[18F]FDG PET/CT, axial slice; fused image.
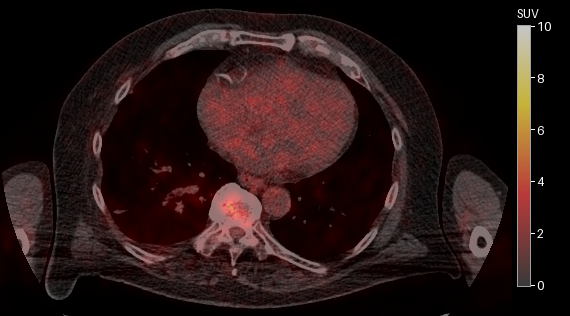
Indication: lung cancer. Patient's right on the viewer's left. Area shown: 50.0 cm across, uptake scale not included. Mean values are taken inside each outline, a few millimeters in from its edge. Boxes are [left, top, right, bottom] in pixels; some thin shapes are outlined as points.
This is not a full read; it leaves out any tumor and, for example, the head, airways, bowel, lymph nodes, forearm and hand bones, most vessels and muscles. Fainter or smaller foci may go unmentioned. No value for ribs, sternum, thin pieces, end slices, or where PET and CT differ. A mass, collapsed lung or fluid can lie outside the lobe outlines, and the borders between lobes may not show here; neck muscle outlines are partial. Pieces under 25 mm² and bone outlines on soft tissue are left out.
Thoracic level.
Lower lobe of the left lung [271, 165, 390, 259]: mean SUV 0.6. Lower lobe of the right lung, [101, 114, 234, 243], mean SUV 0.6. The middle lobe of the right lung is at [117, 51, 227, 144], mean SUV 0.4. Upper lobe of the left lung [335, 69, 393, 167]: mean SUV 0.4. Heart muscle, outline 320,80 342,83 353,95 353,130 330,164 319,170 295,171 289,165 291,163 314,159 338,138 346,121 345,97 334,88 320,88 290,113 266,119 262,124 261,115 295,89, mean SUV 1.3. Left atrium, [235, 131, 288, 170], mean SUV 1.6. Right atrium, [195, 79, 253, 150], mean SUV 1.6. Left ventricle, [263, 89, 345, 164], mean SUV 1.6. The right ventricle is at [234, 60, 322, 114], mean SUV 1.6. Aorta, [261, 186, 290, 216], mean SUV 1.5. The left paraspinal muscles are at [240, 254, 297, 285], mean SUV 0.5. Right paraspinal muscles [172, 252, 227, 278]: mean SUV 0.7. Left humerus [469, 225, 492, 256]: mean SUV 0.4. The right humerus is at [16, 229, 28, 247]. Sternum: [237, 29, 284, 48]. Vertebrae (parts of two levels): [212, 187, 258, 216] and [256, 207, 260, 216] and outline 230,220 241,220 242,224 249,222 257,243 241,243 239,239 245,235 245,231 235,224 226,230 231,239 229,241 218,241 209,255 202,255 202,245 218,236 224,224 and [229, 244, 248, 264] and [258, 248, 266, 256]. Right ribs: [166, 40, 190, 58] and [115, 82, 130, 104] and [94, 134, 100, 156] and [94, 186, 103, 211] and [194, 222, 219, 249] and [126, 245, 165, 262]. The left ribs are at outline 333,49 338,50 359,68 370,90 346,73 351,69 346,67 344,62 339,64 332,58 and [392, 129, 400, 150] and [385, 183, 396, 210] and outline 259,223 284,249 317,263 323,270 301,267 271,252 255,232 255,226 and [346, 229, 376, 258].
There is a focus of increased uptake in the chest, near the midline, next to the spine (SUV up to 4.8 here), at [224, 202, 243, 217]. Uptake next to a vertebra can come from degenerative change or muscle, though infection, inflammation or a tumor can look alike.